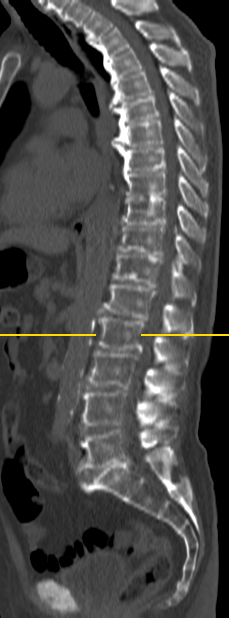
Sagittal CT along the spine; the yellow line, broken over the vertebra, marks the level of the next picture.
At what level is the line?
The slice is at L2.
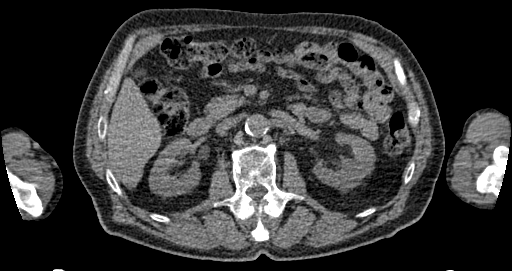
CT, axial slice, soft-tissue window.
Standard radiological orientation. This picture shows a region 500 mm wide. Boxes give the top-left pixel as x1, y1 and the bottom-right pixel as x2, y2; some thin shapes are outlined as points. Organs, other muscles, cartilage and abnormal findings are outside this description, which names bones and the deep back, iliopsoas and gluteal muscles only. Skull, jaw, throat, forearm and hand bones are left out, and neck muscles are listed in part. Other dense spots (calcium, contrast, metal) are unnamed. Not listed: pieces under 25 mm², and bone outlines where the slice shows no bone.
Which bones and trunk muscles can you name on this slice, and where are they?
Part of L1: x1=252 y1=224 x2=267 y2=239 and x1=243 y1=205 x2=253 y2=218 and x1=264 y1=204 x2=274 y2=215. The L2 vertebra is at outline 269,145 274,145 274,184 277,189 303,198 288,199 277,215 274,205 264,198 268,188 257,182 243,191 250,199 243,205 242,218 235,215 227,204 215,206 237,192 232,153. Left 10th rib: x1=411 y1=111 x2=419 y2=121. The left 11th rib is at x1=405 y1=163 x2=413 y2=181. The left 12th rib is at x1=357 y1=208 x2=374 y2=216. Right 10th rib at x1=98 y1=117 x2=105 y2=136. The right 11th rib is at x1=106 y1=170 x2=119 y2=193. Right 12th rib: x1=151 y1=214 x2=168 y2=221. Right humerus at x1=8 y1=172 x2=41 y2=215. Left deep back muscles at x1=271 y1=204 x2=345 y2=244. Right deep back muscles: x1=172 y1=210 x2=250 y2=247. Left psoas at x1=283 y1=154 x2=303 y2=189. Right psoas: x1=211 y1=162 x2=230 y2=196.